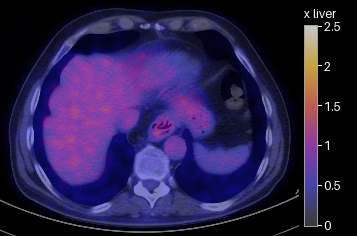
PET/CT with FDG, axial view; PET fused with CT.
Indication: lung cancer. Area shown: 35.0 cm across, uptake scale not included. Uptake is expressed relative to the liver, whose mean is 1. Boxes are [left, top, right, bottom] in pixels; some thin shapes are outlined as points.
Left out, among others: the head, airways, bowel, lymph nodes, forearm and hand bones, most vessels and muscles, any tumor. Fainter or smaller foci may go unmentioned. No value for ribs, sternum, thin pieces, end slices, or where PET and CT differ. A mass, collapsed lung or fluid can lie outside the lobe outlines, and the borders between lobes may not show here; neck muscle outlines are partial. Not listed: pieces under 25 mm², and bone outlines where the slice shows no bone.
Lower chest and upper abdomen.
The liver is at [45, 57, 138, 177], here 1.0 times the whole liver's mean. Lower lobe of the left lung outline 235,55 252,78 261,97 266,119 265,149 256,172 247,185 229,198 207,202 187,193 177,180 176,169 184,162 187,152 186,138 182,135 185,130 188,131 194,163 205,173 227,176 250,158 254,144 253,113 244,77 230,58: about 0.4 x liver. The lower lobe of the right lung is at outline 70,51 71,57 63,64 58,80 47,97 48,113 40,123 40,141 44,157 52,171 67,185 81,186 102,176 114,136 125,136 133,149 129,175 124,185 110,199 98,204 79,203 61,193 50,181 35,153 34,118 41,89 52,69, about 0.4 x liver. Middle lobe of the right lung at [71, 31, 136, 52]. Upper lobe of the left lung: [199, 31, 234, 57]. Spleen: [198, 146, 226, 166]. Stomach with its contents [177, 103, 213, 135]: about 0.9 x liver. Heart muscle at [175, 60, 200, 97]. Right ventricle: [137, 51, 184, 90]. Aorta [164, 136, 185, 159]: about 0.8 x liver. The IVC is at [114, 109, 138, 130], about 0.9 x liver. Left paraspinal muscles, [156, 196, 194, 214], about 0.3 x liver. The right paraspinal muscles are at [114, 197, 147, 214], about 0.3 x liver. Vertebrae (parts of two levels) at [138, 174, 162, 179] and [135, 183, 143, 189] and [155, 183, 166, 191] and outline 134,188 150,194 161,192 166,188 168,188 168,191 159,196 152,206 145,197 136,194. Right ribs at [52, 45, 69, 63] and [31, 88, 39, 112] and [27, 128, 33, 149] and [36, 165, 57, 196] and [93, 203, 111, 212]. Left ribs: [236, 53, 254, 76] and [262, 96, 270, 116] and [265, 129, 271, 145] and [256, 159, 267, 181] and [200, 201, 230, 209].